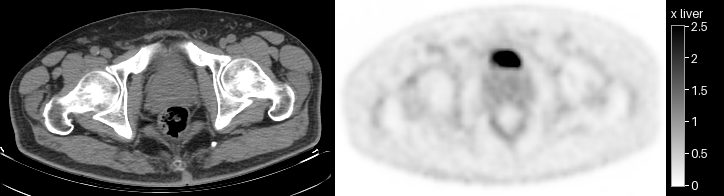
18F-FDG PET/CT, transverse slice; CT on the left, PET in inverted gray scale on the right.
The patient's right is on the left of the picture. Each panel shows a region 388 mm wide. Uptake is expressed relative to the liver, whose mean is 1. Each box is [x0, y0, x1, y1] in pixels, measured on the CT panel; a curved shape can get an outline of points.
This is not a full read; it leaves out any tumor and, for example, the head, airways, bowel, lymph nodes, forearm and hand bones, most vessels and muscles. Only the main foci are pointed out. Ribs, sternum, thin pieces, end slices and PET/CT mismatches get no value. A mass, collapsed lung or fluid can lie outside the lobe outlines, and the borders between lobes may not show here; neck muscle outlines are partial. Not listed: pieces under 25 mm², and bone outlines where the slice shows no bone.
The slice passes through the pelvis.
Urinary bladder [153, 51, 188, 81]: peak above 2.5 times the liver's mean, the top of the scale. Left femoral artery: [227, 34, 235, 42]. The right femoral artery is at [90, 47, 98, 54]. Left femoral vein: [218, 38, 227, 48]. Right femoral vein at [101, 48, 111, 57]. The left gluteus maximus is at [203, 117, 305, 165], mean uptake 0.2 times the liver's. Right gluteus maximus, [41, 135, 154, 173], mean uptake 0.2 times the liver's. Right gluteus medius at [31, 108, 37, 115]. Left iliopsoas, [230, 36, 268, 66], mean uptake 0.3 times the liver's. The right iliopsoas is at [61, 54, 100, 72], mean uptake 0.3 times the liver's. Left hip bone around the acetabulum, outline 187,43 209,54 228,56 230,60 221,69 219,79 234,95 245,96 250,100 246,107 219,129 215,127 218,103 212,73 207,66 192,60 185,46, mean uptake 0.5 times the liver's. Right hip bone outline 154,44 158,45 157,50 145,67 131,73 125,82 126,118 132,134 131,138 126,138 93,117 109,107 120,94 121,87 117,79 106,68 124,62 142,48: mean uptake 0.5 times the liver's. Left femur, [221, 58, 294, 120], mean uptake 0.2 times the liver's. The right femur is at [43, 71, 118, 134], mean uptake 0.3 times the liver's.
On PET there is increased uptake at [157, 51, 184, 66], in or next to the urinary bladder (peak above 2.5 times the liver's mean, the top of the scale).